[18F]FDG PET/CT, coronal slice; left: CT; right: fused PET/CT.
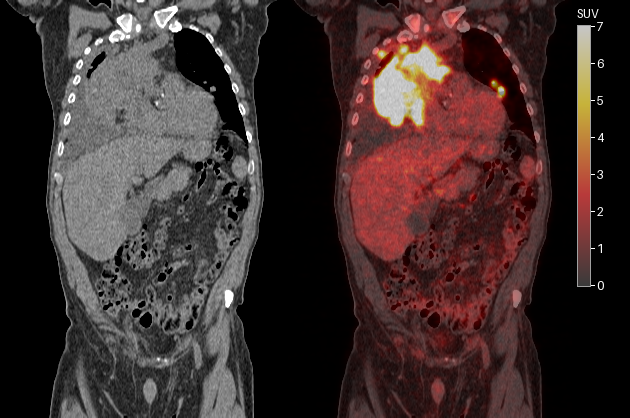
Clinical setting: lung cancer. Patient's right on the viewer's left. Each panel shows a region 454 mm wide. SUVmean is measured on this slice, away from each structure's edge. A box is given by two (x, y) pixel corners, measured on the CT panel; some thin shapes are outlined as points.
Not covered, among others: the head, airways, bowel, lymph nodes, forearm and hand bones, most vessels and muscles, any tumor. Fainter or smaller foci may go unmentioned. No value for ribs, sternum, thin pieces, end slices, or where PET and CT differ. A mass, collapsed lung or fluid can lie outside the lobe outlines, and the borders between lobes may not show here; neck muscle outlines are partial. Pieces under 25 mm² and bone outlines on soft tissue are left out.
The plane lies in the middle of the trunk.
[{"structure": "gallbladder", "location": "(124, 199)-(147, 233)", "uptake": "SUVmean 0.8, below the liver"}, {"structure": "liver", "location": "(62, 137)-(187, 260)", "uptake": "SUVmean 1.9"}, {"structure": "left lower lobe", "location": "(223, 118)-(246, 140)"}, {"structure": "left upper lobe", "location": "(174, 30)-(240, 123)", "uptake": "SUVmean 0.5, well below the liver"}, {"structure": "pancreas", "location": "(157, 169)-(189, 200)", "uptake": "SUVmean 1.5, below the liver"}, {"structure": "spleen", "location": "(232, 156)-(246, 177)", "uptake": "SUVmean 1.6, below the liver"}, {"structure": "stomach", "location": "(183, 139)-(211, 160)", "uptake": "SUVmean 1.6, below the liver"}, {"structure": "myocardium", "location": "(169, 88)-(217, 136)", "uptake": "SUVmean 1.7, similar to the liver"}, {"structure": "right atrium", "location": "(121, 97)-(156, 136)", "uptake": "SUVmean 1.7, similar to the liver"}, {"structure": "left ventricle", "location": "(180, 96)-(212, 130)", "uptake": "SUVmean 1.8, similar to the liver"}, {"structure": "right ventricle", "location": "(155, 109)-(179, 136)", "uptake": "SUVmean 1.5, below the liver"}, {"structure": "aorta", "location": "(144, 81)-(154, 93)"}, {"structure": "left external iliac or femoral artery", "location": "(192, 341)-(201, 365)"}, {"structure": "portal and splenic vein", "location": "(137, 169)-(142, 175)"}, {"structure": "junction of the right ventricular outflow tract and the main pulmonary artery", "location": "(162, 73)-(182, 100)", "uptake": "SUVmean 1.4, below the liver"}, {"structure": "left iliopsoas", "location": "(208, 319)-(224, 353)"}, {"structure": "left ilium", "location": "(225, 289)-(232, 306)"}, {"structure": "left clavicle", "location": "(154, 6)-(176, 27)", "uptake": "SUVmean 1.9"}, {"structure": "right clavicle", "location": "(117, 15)-(131, 33)", "uptake": "SUVmean 2.3"}, {"structure": "sternum", "location": "(135, 24)-(139, 31)"}, {"structure": "right ribs", "location": "(108, 28)-(124, 42) and (94, 39)-(101, 44) and (84, 47)-(89, 53) and (76, 60)-(81, 68) and (73, 75)-(79, 83) and (68, 94)-(74, 102) and (63, 114)-(69, 125) and (58, 142)-(62, 155) and (54, 172)-(58, 175)"}, {"structure": "left ribs", "location": "(168, 21)-(181, 31) and (190, 26)-(197, 31) and (206, 34)-(213, 42) and (215, 49)-(221, 55) and (224, 66)-(229, 74) and (232, 84)-(237, 93) and (238, 103)-(244, 115) and (246, 131)-(250, 141) and (249, 159)-(253, 171)"}]
An area of increased uptake lies in the chest, right of the midline, next to the right atrium, covering (83, 41)-(164, 128); peak above SUV 7, the top of the scale. Focal uptake in the left lung field, in or next to the left upper lobe, at (202, 79)-(217, 96): peak above SUV 7, the top of the scale.